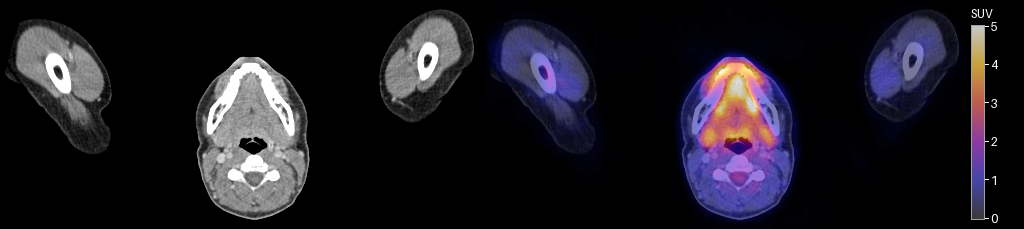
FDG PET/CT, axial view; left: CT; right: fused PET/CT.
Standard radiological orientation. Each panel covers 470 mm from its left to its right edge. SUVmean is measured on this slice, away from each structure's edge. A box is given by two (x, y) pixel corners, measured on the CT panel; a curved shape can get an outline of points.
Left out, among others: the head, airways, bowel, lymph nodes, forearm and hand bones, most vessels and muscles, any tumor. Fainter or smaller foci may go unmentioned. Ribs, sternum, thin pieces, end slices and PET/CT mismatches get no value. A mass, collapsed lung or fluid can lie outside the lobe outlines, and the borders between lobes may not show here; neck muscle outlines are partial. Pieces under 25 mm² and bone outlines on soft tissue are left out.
Level of the middle cervical spine.
Left humerus (418, 42)-(437, 80): mean SUV 0.4. The right humerus is at (46, 53)-(70, 93), mean SUV 1.2. Cervical vertebrae (parts of two levels): (246, 155)-(262, 164) and (243, 165)-(250, 171) and (258, 166)-(265, 171) and (229, 170)-(240, 178) and (263, 170)-(279, 180).
An area of increased uptake lies at the level of the middle of the neck, over 4 cm in front of the spine, near the midline, covering (217, 61)-(288, 146); peak above the display maximum of SUV 5.